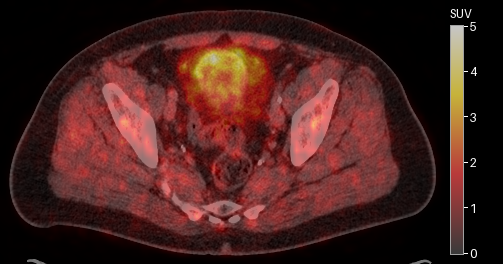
[18F]FDG PET/CT, axial slice; fused image.
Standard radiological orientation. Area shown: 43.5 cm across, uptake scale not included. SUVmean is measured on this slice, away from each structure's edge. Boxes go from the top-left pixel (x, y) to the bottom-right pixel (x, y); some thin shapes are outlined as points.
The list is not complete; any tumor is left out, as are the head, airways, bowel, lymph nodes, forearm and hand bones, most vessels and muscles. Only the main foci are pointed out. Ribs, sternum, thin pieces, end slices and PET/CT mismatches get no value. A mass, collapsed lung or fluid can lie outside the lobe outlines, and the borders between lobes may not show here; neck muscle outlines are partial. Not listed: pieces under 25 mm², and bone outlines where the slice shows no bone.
Pelvis.
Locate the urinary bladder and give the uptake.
At (197, 51) to (246, 110); peak SUV 4.8 in this picture.
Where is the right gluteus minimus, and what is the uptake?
Outline (86, 84) (97, 88) (111, 123) (124, 136) (133, 153) (118, 149) (106, 140) (89, 110) (83, 92); SUVmean about 1.2.
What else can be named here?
Right iliopsoas: (101, 65) to (164, 115); SUVmean about 1.1
Right gluteus maximus: outline (58, 154) (80, 167) (165, 199) (184, 216) (184, 229) (169, 229) (128, 210) (61, 194) (54, 184); SUVmean about 0.9
Left external iliac artery: (272, 84) to (282, 103)
Left iliopsoas: (283, 59) to (339, 109); SUVmean about 0.9
Right external iliac vein: (163, 101) to (176, 120)
Right ilium: (103, 83) to (157, 166) and (163, 183) to (168, 192); SUVmean about 1.4
Right external iliac artery: (168, 90) to (176, 100)
Left ilium: (290, 80) to (338, 165); SUVmean about 1.4
Sacrum: (176, 201) to (240, 223) and (244, 206) to (263, 218); SUVmean about 0.9
Left external iliac vein: (269, 102) to (284, 124); SUVmean about 1.2
Left gluteus minimus: outline (346, 82) (353, 82) (356, 87) (350, 118) (333, 147) (323, 152); SUVmean about 1.0
Left gluteus maximus: outline (386, 151) (394, 167) (394, 180) (381, 194) (325, 210) (277, 229) (266, 229) (260, 224) (260, 216) (266, 210) (300, 188) (339, 176) (379, 158); SUVmean about 1.0
Left gluteus medius: outline (366, 81) (378, 93) (385, 152) (365, 163) (306, 177) (306, 171) (338, 147) (351, 129) (357, 115) (360, 85); SUVmean about 1.1
Right gluteus medius: (58, 93) to (139, 177); SUVmean about 1.3
Increased uptake in or close to the urinary bladder lies at (205, 53) to (218, 63); peak SUV 4.8 in this picture.